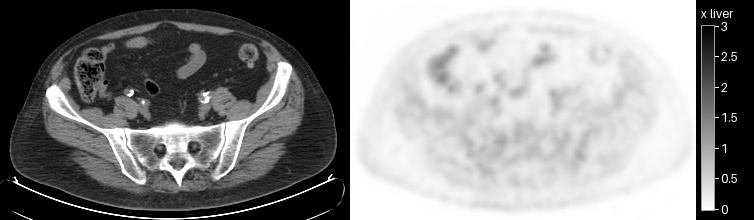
FDG PET/CT, transverse slice; left: CT; right: PET, darker meaning more uptake.
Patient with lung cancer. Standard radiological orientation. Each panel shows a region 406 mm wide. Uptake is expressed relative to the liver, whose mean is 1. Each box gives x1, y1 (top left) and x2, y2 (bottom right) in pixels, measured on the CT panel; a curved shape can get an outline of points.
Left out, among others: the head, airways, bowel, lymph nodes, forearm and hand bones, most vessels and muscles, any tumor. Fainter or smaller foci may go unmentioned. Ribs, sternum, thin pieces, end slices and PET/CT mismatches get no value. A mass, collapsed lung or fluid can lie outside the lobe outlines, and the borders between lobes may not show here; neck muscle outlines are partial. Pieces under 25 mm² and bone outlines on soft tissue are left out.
The slice passes through the pelvis.
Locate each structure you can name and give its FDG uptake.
[{"structure": "left iliac artery", "location": "x1=201 y1=92 x2=210 y2=101"}, {"structure": "right iliac artery", "location": "x1=124 y1=89 x2=132 y2=96"}, {"structure": "left iliac vein", "location": "x1=200 y1=103 x2=209 y2=113"}, {"structure": "right iliac vein", "location": "x1=138 y1=105 x2=147 y2=114"}, {"structure": "left paraspinal muscles", "location": "x1=184 y1=173 x2=208 y2=190", "uptake": "about 0.4 x liver"}, {"structure": "right paraspinal muscles", "location": "x1=150 y1=173 x2=174 y2=191", "uptake": "about 0.5 x liver"}, {"structure": "left gluteus maximus", "location": "x1=222 y1=144 x2=282 y2=185", "uptake": "about 0.4 x liver"}, {"structure": "right gluteus maximus", "location": "x1=72 y1=153 x2=130 y2=189", "uptake": "about 0.4 x liver"}, {"structure": "left gluteus medius", "location": "outline 296,85 301,91 301,110 293,128 241,155 246,134 257,123 281,109", "uptake": "about 0.3 x liver"}, {"structure": "right gluteus medius", "location": "x1=45 y1=113 x2=114 y2=161", "uptake": "about 0.4 x liver"}, {"structure": "left gluteus minimus", "location": "x1=270 y1=105 x2=279 y2=112"}, {"structure": "left iliopsoas muscle", "location": "x1=211 y1=75 x2=275 y2=119", "uptake": "about 0.4 x liver"}, {"structure": "right iliopsoas muscle", "location": "x1=74 y1=97 x2=138 y2=128", "uptake": "about 0.6 x liver"}, {"structure": "left iliac bone", "location": "outline 279,63 286,63 291,67 282,97 248,123 232,168 215,179 213,173 219,164 226,124 247,118 264,104 274,89", "uptake": "about 0.6 x liver"}, {"structure": "right iliac bone", "location": "outline 54,85 71,108 84,119 104,129 123,129 125,145 143,173 143,183 135,182 122,171 112,146 103,133 50,107 46,92", "uptake": "about 0.6 x liver"}, {"structure": "sacrum", "location": "x1=126 y1=124 x2=223 y2=185", "uptake": "about 0.7 x liver"}]